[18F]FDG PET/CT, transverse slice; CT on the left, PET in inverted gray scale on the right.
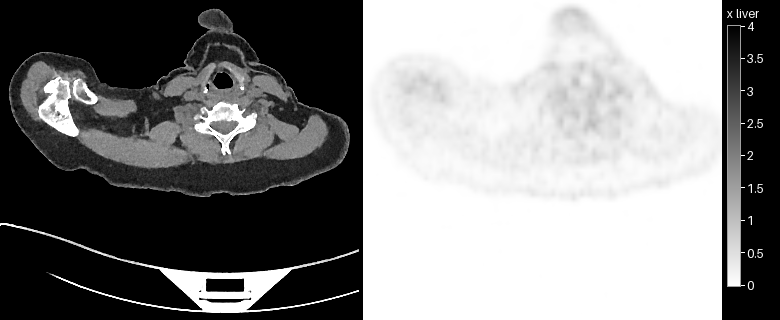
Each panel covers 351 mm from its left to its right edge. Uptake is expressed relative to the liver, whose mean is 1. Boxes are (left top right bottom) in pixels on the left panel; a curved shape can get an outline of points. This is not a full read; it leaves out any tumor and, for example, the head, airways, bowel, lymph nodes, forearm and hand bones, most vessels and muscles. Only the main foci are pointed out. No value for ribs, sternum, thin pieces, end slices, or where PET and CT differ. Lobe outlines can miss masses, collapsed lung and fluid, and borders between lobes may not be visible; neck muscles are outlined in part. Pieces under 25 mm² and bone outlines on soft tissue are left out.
Level of the lower cervical spine.
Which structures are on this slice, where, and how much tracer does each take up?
Structures:
Left deep back muscles (part): (233 133 265 155); mean uptake 0.3 times the liver's
Right deep back muscles (part): (186 135 216 157); mean uptake 0.3 times the liver's
Right clavicle: (73 80 101 102); mean uptake 0.5 times the liver's
Right scapula: (39 78 80 139); mean uptake 0.4 times the liver's
Cervical vertebra: (195 102 256 154); mean uptake 0.6 times the liver's